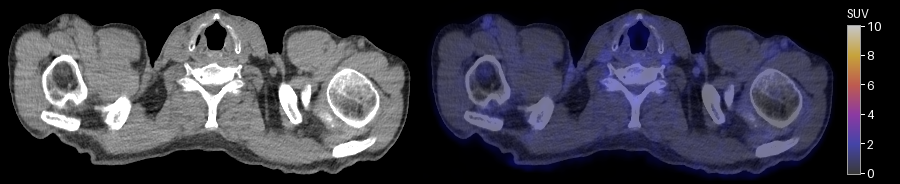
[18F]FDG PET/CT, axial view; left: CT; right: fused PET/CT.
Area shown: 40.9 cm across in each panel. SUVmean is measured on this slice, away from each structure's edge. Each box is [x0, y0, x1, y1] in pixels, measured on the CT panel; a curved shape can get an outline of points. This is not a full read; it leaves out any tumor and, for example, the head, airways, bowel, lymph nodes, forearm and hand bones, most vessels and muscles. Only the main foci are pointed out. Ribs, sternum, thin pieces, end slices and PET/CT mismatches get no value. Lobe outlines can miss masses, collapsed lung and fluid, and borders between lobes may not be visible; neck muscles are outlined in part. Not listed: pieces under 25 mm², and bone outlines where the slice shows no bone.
Lower neck.
Outlined structures:
Left deep back muscles (part): [220, 101, 243, 131]; SUVmean about 0.8
Right deep back muscles (part): [175, 98, 202, 126]; SUVmean about 0.8
Left clavicle: [280, 85, 304, 124]; SUVmean about 0.6
Right clavicle: [97, 97, 130, 129]; SUVmean about 0.8
Left humerus: [327, 69, 378, 127]; SUVmean about 0.4
Right humerus: [42, 55, 86, 109]; SUVmean about 0.6
Left scapula: [333, 138, 373, 156] and [301, 87, 309, 117] and [319, 112, 336, 124]; SUVmean about 0.7
Right scapula: [42, 108, 78, 130]; SUVmean about 0.8
Cervical vertebrae (parts of two levels): [185, 64, 240, 83] and outline 186,77 210,95 216,95 237,79 243,83 236,90 226,91 216,103 216,126 206,126 209,105 202,93 196,89 185,89 179,82; SUVmean about 1.4